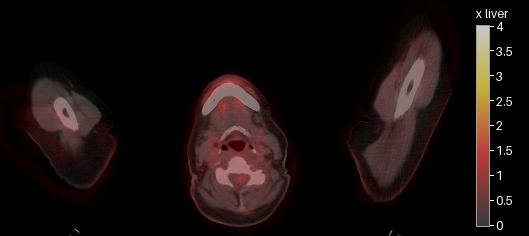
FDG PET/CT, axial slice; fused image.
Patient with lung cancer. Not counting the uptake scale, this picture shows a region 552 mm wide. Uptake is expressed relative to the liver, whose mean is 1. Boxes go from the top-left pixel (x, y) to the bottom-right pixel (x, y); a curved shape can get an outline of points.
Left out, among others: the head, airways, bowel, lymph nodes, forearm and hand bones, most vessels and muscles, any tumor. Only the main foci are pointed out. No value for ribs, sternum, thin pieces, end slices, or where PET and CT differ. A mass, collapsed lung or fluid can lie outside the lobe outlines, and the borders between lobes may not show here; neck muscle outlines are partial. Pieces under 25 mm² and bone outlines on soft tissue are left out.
Level of the middle cervical spine.
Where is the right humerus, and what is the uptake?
At (54, 97) to (77, 129); about 0.4 x liver.
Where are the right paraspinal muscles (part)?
At (216, 191) to (230, 202).
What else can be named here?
Cervical vertebrae (parts of two levels): (230, 157) to (245, 167) and (216, 165) to (263, 185)
Left paraspinal muscles (part): (246, 190) to (261, 203)
Left humerus: (396, 59) to (425, 114); about 0.2 x liver